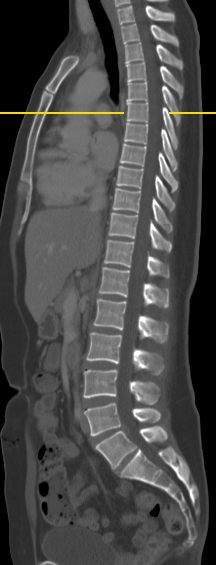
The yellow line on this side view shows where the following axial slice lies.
The slice is at T6.
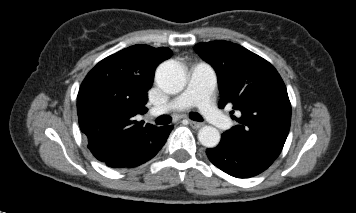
Transverse CT slice, soft-tissue window.
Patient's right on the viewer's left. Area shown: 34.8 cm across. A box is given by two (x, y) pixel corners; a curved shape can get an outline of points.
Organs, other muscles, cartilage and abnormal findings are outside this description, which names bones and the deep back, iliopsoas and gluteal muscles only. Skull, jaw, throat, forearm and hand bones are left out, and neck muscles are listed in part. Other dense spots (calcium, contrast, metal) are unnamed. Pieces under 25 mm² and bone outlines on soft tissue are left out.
[{"structure": "part of T5", "location": "(179, 171)-(184, 180)"}, {"structure": "T6 vertebra", "location": "outline (180, 127) (187, 128) (192, 134) (195, 142) (193, 156) (209, 167) (210, 175) (193, 166) (186, 169) (164, 166) (151, 172) (151, 165) (156, 162) (172, 159) (177, 164) (184, 164) (193, 156) (184, 147) (170, 152) (171, 136)"}, {"structure": "left 3rd rib", "location": "(244, 42)-(270, 61)"}, {"structure": "left 4th rib", "location": "(287, 85)-(295, 106)"}, {"structure": "left 5th rib", "location": "(284, 133)-(292, 155)"}, {"structure": "left 6th rib", "location": "outline (209, 165) (236, 179) (261, 177) (261, 181) (253, 186) (239, 186) (213, 172)"}, {"structure": "right 3rd rib", "location": "(94, 42)-(124, 63)"}, {"structure": "right 4th rib", "location": "(71, 82)-(78, 99)"}, {"structure": "right 5th rib", "location": "(73, 124)-(79, 146)"}, {"structure": "right 6th rib", "location": "(93, 162)-(123, 178)"}, {"structure": "sternum", "location": "(169, 34)-(194, 44)"}, {"structure": "left scapula", "location": "(282, 134)-(316, 174)"}, {"structure": "right scapula", "location": "(45, 128)-(84, 172)"}, {"structure": "left deep back muscles", "location": "(187, 170)-(216, 189)"}, {"structure": "right deep back muscles", "location": "(145, 168)-(178, 184)"}]